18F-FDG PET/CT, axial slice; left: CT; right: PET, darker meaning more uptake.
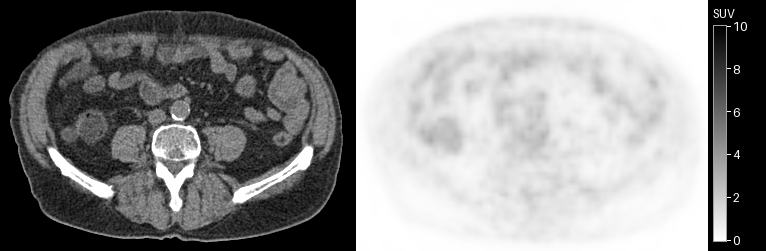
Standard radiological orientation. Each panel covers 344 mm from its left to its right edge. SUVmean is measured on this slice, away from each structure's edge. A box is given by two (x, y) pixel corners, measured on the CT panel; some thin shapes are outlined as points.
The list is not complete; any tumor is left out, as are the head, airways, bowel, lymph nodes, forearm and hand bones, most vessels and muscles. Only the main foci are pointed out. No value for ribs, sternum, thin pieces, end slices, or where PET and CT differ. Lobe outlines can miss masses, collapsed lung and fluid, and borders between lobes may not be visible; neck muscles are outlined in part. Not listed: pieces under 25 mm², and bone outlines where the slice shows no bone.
Level of the iliac crests.
The aorta is at (170, 100)-(189, 119), mean SUV 1.9. IVC: (148, 109)-(166, 123). Left paraspinal muscles, (182, 180)-(227, 226), mean SUV 1.1. Right paraspinal muscles (118, 178)-(167, 225): mean SUV 0.9. Left gluteus medius at (262, 172)-(303, 199). Right gluteus medius: (68, 181)-(90, 196). The left psoas muscle is at (207, 126)-(243, 160), mean SUV 0.9. Right psoas muscle (113, 126)-(144, 162): mean SUV 0.8. Left iliac bone outline (305, 146) (312, 147) (311, 162) (306, 168) (298, 169) (243, 202) (233, 202) (241, 187) (260, 183) (281, 172): mean SUV 1.0. Right iliac bone, outline (48, 147) (57, 150) (85, 177) (110, 187) (112, 196) (98, 196) (64, 174) (51, 159), mean SUV 0.9. Vertebra (151, 124)-(200, 160) and outline (158, 164) (170, 173) (173, 180) (185, 167) (192, 166) (192, 174) (185, 177) (178, 187) (177, 194) (181, 203) (177, 209) (170, 205) (171, 190) (156, 174): mean SUV 2.0.